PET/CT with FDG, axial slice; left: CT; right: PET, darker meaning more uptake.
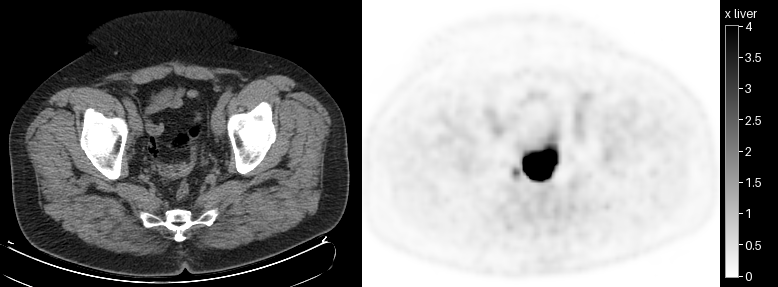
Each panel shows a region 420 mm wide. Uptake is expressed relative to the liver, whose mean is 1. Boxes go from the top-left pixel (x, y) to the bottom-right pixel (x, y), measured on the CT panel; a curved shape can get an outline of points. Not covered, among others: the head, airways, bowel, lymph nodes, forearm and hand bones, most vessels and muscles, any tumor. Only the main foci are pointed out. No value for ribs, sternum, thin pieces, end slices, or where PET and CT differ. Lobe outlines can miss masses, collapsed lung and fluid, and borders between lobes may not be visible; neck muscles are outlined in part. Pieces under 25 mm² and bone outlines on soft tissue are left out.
The slice passes through the pelvis.
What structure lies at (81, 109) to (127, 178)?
Right ilium and acetabulum, mean uptake 0.5 times the liver's.
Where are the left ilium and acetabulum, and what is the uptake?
At (228, 103) to (274, 173); mean uptake 0.6 times the liver's.
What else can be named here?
Right gluteus medius: (29, 124) to (77, 195); mean uptake 0.4 times the liver's
Right external iliac or femoral artery: (124, 99) to (134, 112)
Right gluteus maximus: (46, 192) to (147, 251); mean uptake 0.3 times the liver's
Right gluteus minimus: outline (64, 117) (68, 119) (79, 147) (96, 173) (79, 168) (61, 141) (59, 126); mean uptake 0.4 times the liver's
Right iliopsoas: (70, 88) to (124, 117); mean uptake 0.3 times the liver's
Left external iliac or femoral artery: (218, 92) to (231, 105)
Left gluteus medius: (258, 106) to (323, 191); mean uptake 0.3 times the liver's
Sacrum: outline (173, 210) (188, 211) (192, 221) (208, 211) (214, 210) (216, 215) (209, 225) (194, 223) (184, 229) (181, 233) (183, 239) (179, 241) (175, 239) (175, 230) (163, 224) (146, 226) (141, 218) (142, 213) (147, 213) (164, 221) (166, 212); mean uptake 0.7 times the liver's
Right external iliac vein: (130, 110) to (141, 134)
Left gluteus maximus: (211, 186) to (315, 246); mean uptake 0.3 times the liver's
Left external iliac or femoral vein: (211, 103) to (224, 135)
Left gluteus minimus: (262, 103) to (291, 169); mean uptake 0.4 times the liver's
Left iliopsoas: (228, 81) to (279, 112); mean uptake 0.2 times the liver's
There is increased uptake at (160, 143) to (196, 181) (peak above 4 times the liver's mean, the top of the scale).